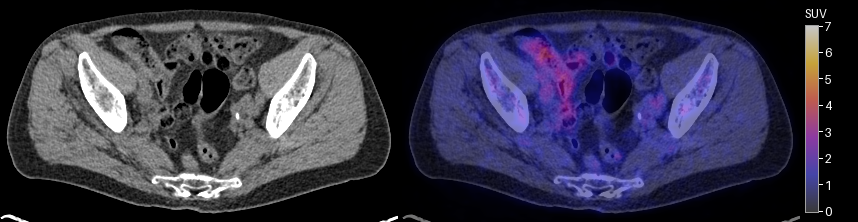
FDG PET/CT, axial view; CT on the left, PET fused with CT on the right.
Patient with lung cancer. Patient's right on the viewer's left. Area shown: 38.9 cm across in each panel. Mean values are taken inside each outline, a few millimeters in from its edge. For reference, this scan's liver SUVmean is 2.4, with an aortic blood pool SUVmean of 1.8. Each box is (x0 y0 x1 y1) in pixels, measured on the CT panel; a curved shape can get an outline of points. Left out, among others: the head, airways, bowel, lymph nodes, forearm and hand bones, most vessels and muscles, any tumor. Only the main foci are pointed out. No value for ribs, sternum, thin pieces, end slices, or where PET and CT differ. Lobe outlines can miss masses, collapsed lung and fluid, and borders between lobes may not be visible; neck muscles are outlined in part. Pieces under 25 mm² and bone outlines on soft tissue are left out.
Pelvic level.
| Structure | Location | Uptake |
|---|---|---|
| left external iliac artery | (254 90 263 103) | - |
| right external iliac artery | (136 68 147 86) | - |
| left external iliac vein | (244 99 260 117) | - |
| right external iliac vein | (136 84 150 104) | - |
| left gluteus maximus | outline 348,133 357,136 358,144 347,157 293,170 260,186 245,189 244,182 254,171 270,162 291,151 320,144 336,134 | SUVmean 0.7 |
| right gluteus maximus | outline 36,130 58,134 133,165 143,171 152,187 139,189 89,167 51,160 37,150 33,138 | SUVmean 0.7 |
| left gluteus medius | (285 58 361 146) | SUVmean 0.8 |
| right gluteus medius | (31 59 104 144) | SUVmean 0.8 |
| left gluteus minimus | outline 325,56 335,59 326,95 306,118 298,121 299,113 318,84 319,64 | SUVmean 0.9 |
| right gluteus minimus | outline 62,53 72,56 76,84 98,123 88,121 68,98 59,61 | SUVmean 0.8 |
| left iliopsoas | (259 38 315 92) | SUVmean 0.8 |
| right iliopsoas | (74 38 133 90) | SUVmean 1.0 |
| left ilium | (267 53 315 137) | SUVmean 1.4 |
| right ilium | (77 53 126 132) | SUVmean 1.4 |
| sacrum | (153 173 240 197) | SUVmean 1.0 |